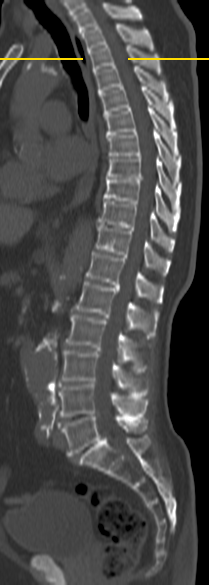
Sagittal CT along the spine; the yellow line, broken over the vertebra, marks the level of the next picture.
The line crosses the T3 vertebral body.
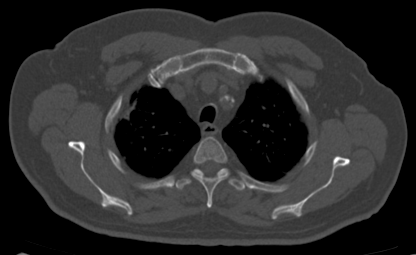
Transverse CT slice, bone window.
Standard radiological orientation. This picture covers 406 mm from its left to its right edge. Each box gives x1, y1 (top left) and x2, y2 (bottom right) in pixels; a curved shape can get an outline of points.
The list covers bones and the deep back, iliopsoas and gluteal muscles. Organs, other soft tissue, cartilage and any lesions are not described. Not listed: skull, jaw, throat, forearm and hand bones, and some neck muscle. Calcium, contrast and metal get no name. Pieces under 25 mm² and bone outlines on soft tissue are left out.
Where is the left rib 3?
At x1=304 y1=141 x2=315 y2=165.
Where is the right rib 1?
At x1=152 y1=60 x2=169 y2=86.
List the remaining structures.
Left rib 1: x1=245 y1=57 x2=261 y2=80
Part of T4: x1=228 y1=178 x2=244 y2=190 and x1=176 y1=178 x2=189 y2=186 and x1=218 y1=169 x2=227 y2=174 and x1=193 y1=169 x2=201 y2=173
Left rib 4: outline 238,172 261,183 271,184 272,186 283,186 284,184 286,188 280,191 267,191 249,187 242,181
Right rib 3: x1=108 y1=151 x2=124 y2=173
Right scapula: outline 72,140 82,141 85,145 83,166 91,179 108,194 125,200 131,207 131,213 116,205 103,206 100,203 98,190 81,168 80,154 68,146
Sternum: x1=180 y1=48 x2=235 y2=71
T3: x1=195 y1=137 x2=226 y2=163 and outline 192,172 207,178 227,174 212,189 209,207 207,205 207,191
Left paraspinal muscles: x1=216 y1=183 x2=247 y2=207
Right rib 4: x1=142 y1=177 x2=175 y2=188
Left rib 2: x1=288 y1=81 x2=309 y2=114
Right paraspinal muscles: x1=170 y1=181 x2=204 y2=205
Right rib 2: x1=105 y1=98 x2=121 y2=131
Left scapula: outline 336,156 347,158 348,164 334,170 330,183 305,202 300,215 284,212 275,218 272,216 275,207 300,201 326,183